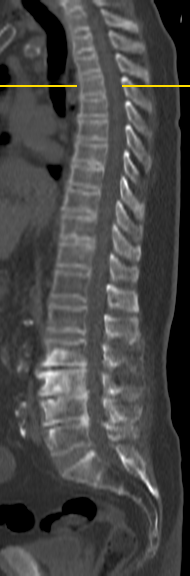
The yellow line on this side view shows where the following axial slice lies.
The line runs through the body of T4.
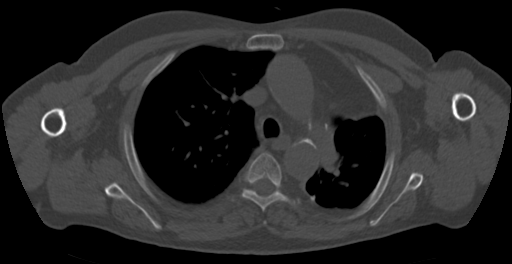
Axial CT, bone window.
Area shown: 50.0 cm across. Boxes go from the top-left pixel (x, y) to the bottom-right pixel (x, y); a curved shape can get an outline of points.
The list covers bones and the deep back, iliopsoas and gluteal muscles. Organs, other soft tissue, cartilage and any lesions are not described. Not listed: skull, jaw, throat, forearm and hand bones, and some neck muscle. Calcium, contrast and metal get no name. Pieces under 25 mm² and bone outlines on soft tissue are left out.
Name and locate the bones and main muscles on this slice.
[{"structure": "T4 vertebra", "location": "outline (263, 153) (273, 156) (279, 165) (277, 189) (293, 200) (293, 205) (275, 199) (263, 209) (250, 198) (240, 196) (244, 190) (250, 190) (267, 197) (277, 190) (267, 176) (253, 182) (246, 179) (252, 162)"}, {"structure": "left 3rd rib", "location": "(357, 68) to (385, 107)"}, {"structure": "left 4th rib", "location": "outline (392, 154) (390, 175) (379, 198) (364, 213) (348, 218) (362, 210) (368, 202)"}, {"structure": "right 3rd rib", "location": "(143, 53) to (174, 85)"}, {"structure": "right 4th rib", "location": "outline (126, 128) (130, 131) (134, 155) (142, 171) (143, 182) (156, 199) (143, 189) (132, 172) (124, 147)"}, {"structure": "sternum", "location": "(246, 34) to (284, 50)"}, {"structure": "left humerus", "location": "(451, 92) to (475, 120)"}, {"structure": "right humerus", "location": "(41, 107) to (66, 136)"}, {"structure": "left scapula", "location": "outline (414, 171) (422, 174) (421, 183) (416, 188) (403, 193) (372, 225) (370, 221) (376, 219) (395, 200)"}, {"structure": "right scapula", "location": "outline (111, 182) (116, 182) (159, 227) (155, 227) (146, 215) (128, 199) (107, 194) (105, 187)"}, {"structure": "left deep back muscles", "location": "(269, 205) to (300, 229)"}, {"structure": "right deep back muscles", "location": "(223, 203) to (257, 227)"}]